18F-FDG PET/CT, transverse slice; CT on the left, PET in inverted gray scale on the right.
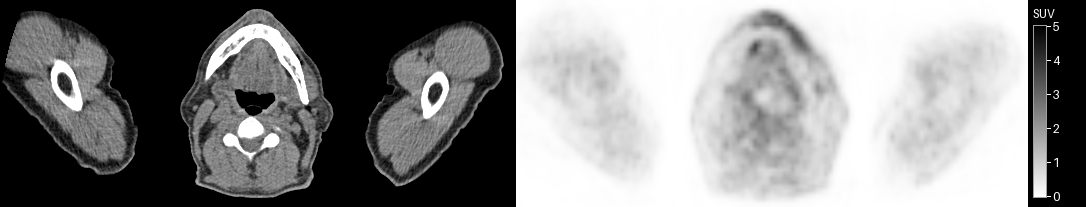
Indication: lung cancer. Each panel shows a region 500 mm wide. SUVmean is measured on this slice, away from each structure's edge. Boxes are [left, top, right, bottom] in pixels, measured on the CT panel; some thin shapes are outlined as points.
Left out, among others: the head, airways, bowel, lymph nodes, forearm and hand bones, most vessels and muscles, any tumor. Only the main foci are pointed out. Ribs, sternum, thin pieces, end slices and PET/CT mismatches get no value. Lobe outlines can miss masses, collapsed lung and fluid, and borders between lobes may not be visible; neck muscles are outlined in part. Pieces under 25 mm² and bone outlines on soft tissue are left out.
Level of the middle cervical spine.
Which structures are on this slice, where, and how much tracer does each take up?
Left humerus, [421, 71, 448, 118], SUVmean 0.6. Right humerus, [51, 59, 82, 111], SUVmean 0.8. Cervical vertebrae (parts of two levels) [240, 117, 262, 136] and [223, 134, 254, 157] and [264, 134, 277, 139] and [263, 138, 277, 147]: SUVmean 2.1.